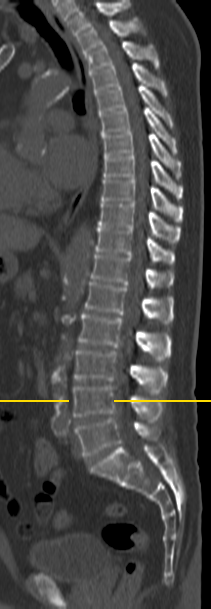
The yellow line on this side view shows where the following axial slice lies.
The line runs through the body of L4.
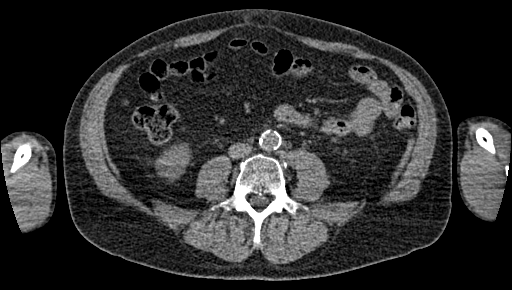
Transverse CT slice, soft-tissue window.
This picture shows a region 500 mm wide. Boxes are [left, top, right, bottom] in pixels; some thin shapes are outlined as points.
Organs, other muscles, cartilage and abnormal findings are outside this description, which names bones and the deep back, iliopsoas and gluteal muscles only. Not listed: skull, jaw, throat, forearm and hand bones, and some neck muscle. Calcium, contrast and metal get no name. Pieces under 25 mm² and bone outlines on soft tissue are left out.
Anatomy:
L4 vertebra: outline 255,155 277,161 285,193 297,204 293,212 282,207 265,216 259,227 258,242 254,241 255,221 246,210 233,206 226,209 220,205 233,196 241,165
Left deep back muscles: [264, 213, 327, 260]
Right deep back muscles: [186, 215, 253, 259]
Left psoas: [288, 150, 325, 198]
Right psoas: [197, 156, 230, 198]